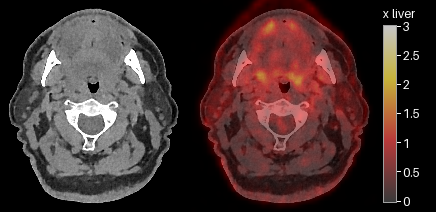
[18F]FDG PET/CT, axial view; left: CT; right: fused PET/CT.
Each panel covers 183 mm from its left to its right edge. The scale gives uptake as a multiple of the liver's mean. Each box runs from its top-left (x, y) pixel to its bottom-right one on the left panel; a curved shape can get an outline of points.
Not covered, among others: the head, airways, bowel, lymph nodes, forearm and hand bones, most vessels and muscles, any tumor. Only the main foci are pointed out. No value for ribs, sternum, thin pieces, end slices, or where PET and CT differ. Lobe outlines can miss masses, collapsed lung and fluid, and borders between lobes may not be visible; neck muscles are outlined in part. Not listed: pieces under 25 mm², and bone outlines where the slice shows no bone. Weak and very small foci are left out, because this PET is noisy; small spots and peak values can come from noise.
Level of the upper cervical spine.
Outlined structures:
Cervical vertebra: (62, 99) to (121, 151); mean uptake 0.7 times the liver's